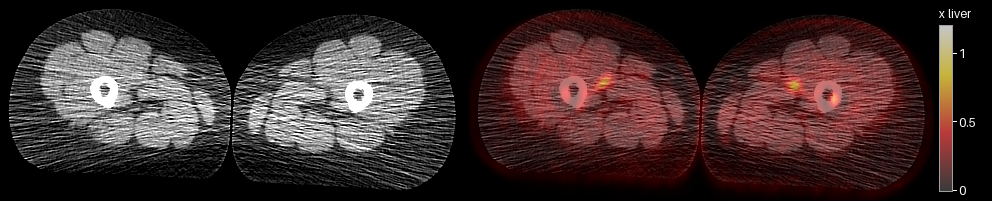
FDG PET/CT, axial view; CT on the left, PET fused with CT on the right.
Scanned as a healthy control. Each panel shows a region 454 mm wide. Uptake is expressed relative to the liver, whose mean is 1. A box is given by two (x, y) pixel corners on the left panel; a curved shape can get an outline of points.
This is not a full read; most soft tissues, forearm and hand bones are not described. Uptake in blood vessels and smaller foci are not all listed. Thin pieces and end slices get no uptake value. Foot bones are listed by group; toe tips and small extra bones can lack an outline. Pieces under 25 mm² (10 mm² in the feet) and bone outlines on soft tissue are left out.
Thighs.
| Structure | Location | Uptake |
|---|---|---|
| left femur | (345, 80)-(373, 112) | mean uptake 0.3 times the liver's |
| right femur | (90, 75)-(118, 108) | mean uptake 0.2 times the liver's |